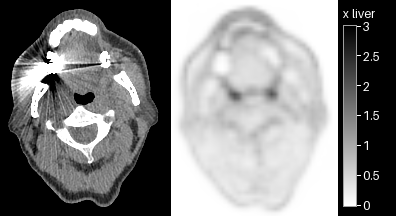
FDG PET/CT, axial view; left: CT; right: PET, darker meaning more uptake.
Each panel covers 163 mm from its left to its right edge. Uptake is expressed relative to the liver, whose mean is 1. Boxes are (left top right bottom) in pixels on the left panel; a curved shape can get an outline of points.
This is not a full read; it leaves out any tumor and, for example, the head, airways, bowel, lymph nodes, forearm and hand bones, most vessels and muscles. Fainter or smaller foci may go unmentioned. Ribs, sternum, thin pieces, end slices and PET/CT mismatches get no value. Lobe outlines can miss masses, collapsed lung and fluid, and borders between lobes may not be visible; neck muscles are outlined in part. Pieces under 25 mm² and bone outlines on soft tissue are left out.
Level of the upper cervical spine.
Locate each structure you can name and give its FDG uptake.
Cervical vertebra: outline 78,106 100,114 104,122 111,123 108,133 91,149 91,162 78,148 58,136 65,129 81,145 88,145 96,138 97,122 66,124 67,117 and (106 111 114 118) and (47 122 52 128); mean uptake 0.4 times the liver's
Focal uptake at the level of the upper neck, left of the midline, in front of the spine, at (95 88 105 98): peak uptake 2.0 times the liver's mean. A focus of increased uptake lies at the level of the upper neck, right of the midline, in front of the spine, at (58 89 69 100); peak uptake 2.0 times the liver's mean.